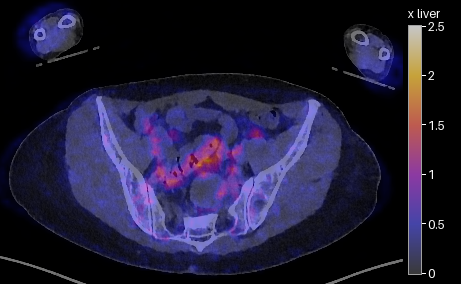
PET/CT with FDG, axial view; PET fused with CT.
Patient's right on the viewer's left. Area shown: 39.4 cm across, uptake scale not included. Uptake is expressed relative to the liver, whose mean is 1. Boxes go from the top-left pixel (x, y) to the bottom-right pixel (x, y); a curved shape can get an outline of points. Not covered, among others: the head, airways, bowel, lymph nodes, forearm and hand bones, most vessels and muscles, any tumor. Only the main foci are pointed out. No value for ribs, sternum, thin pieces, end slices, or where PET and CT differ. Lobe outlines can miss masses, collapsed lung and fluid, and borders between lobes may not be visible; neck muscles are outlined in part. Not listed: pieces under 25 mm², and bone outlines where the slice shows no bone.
Pelvis.
On this slice:
Left iliac artery: (234, 140) to (244, 156)
Right iliac artery: (158, 142) to (163, 147)
Left iliac vein: (236, 151) to (246, 164)
Right iliac vein: (156, 148) to (166, 159)
Left deep back muscles: (214, 239) to (232, 250)
Right deep back muscles: (176, 242) to (190, 247)
Left gluteus maximus: outline (321, 182) (327, 182) (327, 188) (317, 207) (264, 241) (247, 244) (251, 235) (276, 212); mean uptake 0.2 times the liver's
Right gluteus maximus: outline (71, 175) (83, 180) (94, 194) (157, 240) (160, 247) (147, 247) (130, 238) (88, 207) (74, 190); mean uptake 0.3 times the liver's
Left gluteus medius: outline (327, 120) (334, 123) (338, 131) (334, 164) (326, 173) (278, 204) (288, 180) (318, 148); mean uptake 0.3 times the liver's
Right gluteus medius: outline (76, 112) (84, 115) (87, 142) (96, 161) (123, 195) (124, 207) (114, 204) (98, 188) (71, 173) (67, 162) (67, 135) (68, 123); mean uptake 0.3 times the liver's
Left gluteus minimus: outline (318, 112) (324, 117) (320, 142) (312, 156) (291, 173) (291, 166) (305, 150); mean uptake 0.3 times the liver's
Right gluteus minimus: outline (90, 106) (95, 109) (96, 130) (118, 175) (116, 179) (108, 173) (88, 142) (85, 115); mean uptake 0.3 times the liver's
Left iliopsoas: (242, 113) to (306, 168); mean uptake 0.3 times the liver's
Right iliopsoas: (110, 112) to (157, 167); mean uptake 0.3 times the liver's
Left ilium: outline (308, 100) (317, 100) (320, 105) (310, 125) (304, 150) (281, 178) (263, 221) (251, 228) (247, 214) (251, 182) (259, 172) (277, 163) (296, 141) (307, 121); mean uptake 0.4 times the liver's
Right ilium: outline (96, 97) (101, 97) (116, 142) (143, 177) (150, 202) (150, 228) (147, 230) (136, 224) (128, 210) (121, 175) (102, 142); mean uptake 0.5 times the liver's
Sacrum: outline (247, 180) (250, 190) (246, 198) (246, 233) (224, 234) (201, 251) (181, 239) (156, 238) (151, 233) (153, 214) (148, 186) (164, 212) (164, 227) (177, 235) (184, 231) (184, 217) (208, 214) (217, 214) (213, 223) (216, 231) (232, 229) (236, 220) (228, 208) (236, 201); mean uptake 0.4 times the liver's